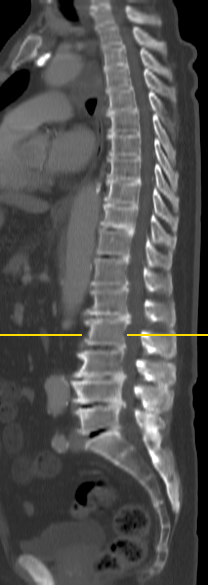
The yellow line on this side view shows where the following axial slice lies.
Level: L2.
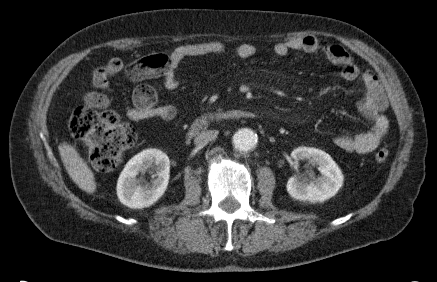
CT, axial slice, soft-tissue window.
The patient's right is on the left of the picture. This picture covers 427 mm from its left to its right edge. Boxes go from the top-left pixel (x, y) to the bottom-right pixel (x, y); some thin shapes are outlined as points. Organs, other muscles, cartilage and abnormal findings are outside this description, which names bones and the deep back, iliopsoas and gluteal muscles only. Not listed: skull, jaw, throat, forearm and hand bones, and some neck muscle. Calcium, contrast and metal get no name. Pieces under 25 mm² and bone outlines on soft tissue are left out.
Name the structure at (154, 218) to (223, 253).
Right deep back muscles.
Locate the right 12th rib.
At (115, 215) to (134, 223).
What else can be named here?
Right psoas: (183, 170) to (200, 205)
L2 vertebra: outline (223, 160) (245, 167) (249, 177) (249, 208) (274, 221) (235, 217) (229, 227) (231, 249) (226, 249) (229, 237) (227, 221) (204, 213) (214, 202) (207, 183) (209, 172) (212, 164)
Left deep back muscles: (235, 221) to (308, 253)
Left psoas: (257, 167) to (273, 206)
Left 12th rib: (334, 214) to (351, 223)